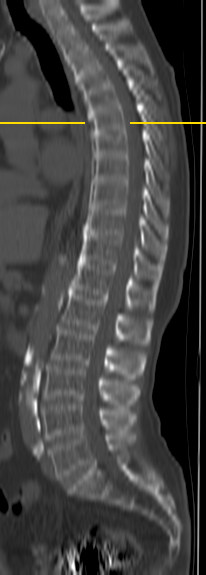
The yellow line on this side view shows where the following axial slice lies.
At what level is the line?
Level: T6.
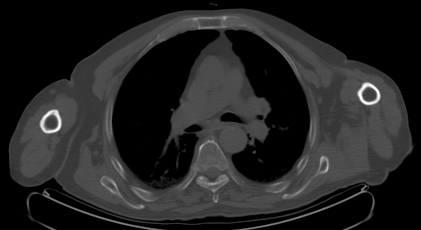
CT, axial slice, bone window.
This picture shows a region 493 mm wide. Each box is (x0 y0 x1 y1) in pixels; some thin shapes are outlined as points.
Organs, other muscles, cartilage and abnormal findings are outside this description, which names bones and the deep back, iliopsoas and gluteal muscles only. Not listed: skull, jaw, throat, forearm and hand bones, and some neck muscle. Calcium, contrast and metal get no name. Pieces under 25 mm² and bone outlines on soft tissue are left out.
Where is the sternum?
At (192 16 225 28).
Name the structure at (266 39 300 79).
Left rib 3.
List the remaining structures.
Part of T7: (218 175 225 179)
Left rib 5: (297 158 307 173)
Left rib 6: (266 182 287 192)
T6: (195 140 227 171) and (197 177 228 191)
Right rib 5: (112 159 125 179)
Part of T5: (213 193 217 201)
Right scapula: outline 103,175 108,175 112,178 122,197 127,202 134,205 143,204 143,207 133,207 117,194 111,192 100,181
Right humerus: (40 108 62 133)
Left rib 7: (227 167 239 183)
Left humerus: (357 82 379 105)
Right rib 6: (133 188 155 200)
Left scapula: outline 324,155 329,160 328,169 314,176 297,194 284,198 283,194 292,194 307,182 318,169 320,158
Left paraspinal muscles: (221 185 245 201)
Right paraspinal muscles: (182 187 210 203)
Left rib 4: (309 120 314 145)
Right rib 7: (177 167 196 190)
Right rib 4: (106 105 111 141)